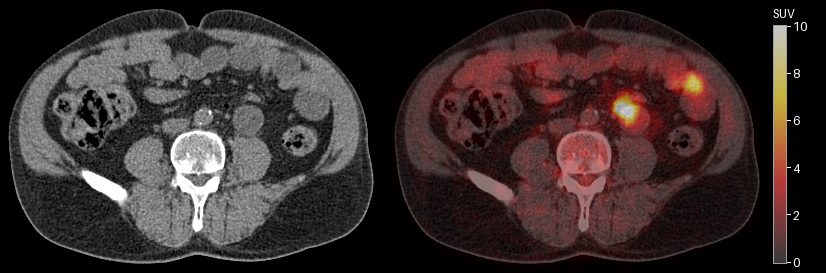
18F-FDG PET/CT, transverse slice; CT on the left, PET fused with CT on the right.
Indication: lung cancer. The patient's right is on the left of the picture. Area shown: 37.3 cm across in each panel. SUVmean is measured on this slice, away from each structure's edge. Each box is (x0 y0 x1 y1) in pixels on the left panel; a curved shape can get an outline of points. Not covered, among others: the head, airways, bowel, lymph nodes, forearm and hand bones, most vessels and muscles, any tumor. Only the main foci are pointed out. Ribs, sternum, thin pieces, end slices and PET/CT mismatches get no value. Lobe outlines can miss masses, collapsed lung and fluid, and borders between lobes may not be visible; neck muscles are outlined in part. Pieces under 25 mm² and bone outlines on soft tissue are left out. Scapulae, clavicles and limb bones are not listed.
Lower abdomen, at the iliac crests.
Aorta: (195 108 211 124). The inferior vena cava is at (163 118 188 131). The left deep back muscles are at (206 191 268 242), SUVmean 0.9. Right deep back muscles, (135 194 191 244), SUVmean 0.9. Left psoas (232 137 268 177): SUVmean 0.9. The right psoas is at (127 138 165 180), SUVmean 0.9. Right hip bone, outline 81,169 100,175 125,189 128,196 123,204 92,187 81,176, SUVmean 0.9. Vertebra, (170 131 225 173) and outline 178,175 196,188 202,188 213,178 218,180 215,190 209,191 203,201 202,227 198,230 193,228 195,203 192,195 180,185 172,185 172,180, SUVmean 2.1.
Further areas of uptake in the abdomen or pelvis: (225 92 253 125), (295 72 317 95) and (287 79 293 87); highest among them: peak above SUV 10, the top of the scale.